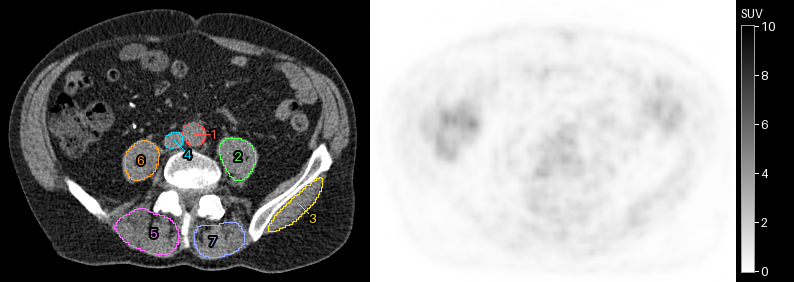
FDG PET/CT, axial slice; CT on the left, PET in inverted gray scale on the right.
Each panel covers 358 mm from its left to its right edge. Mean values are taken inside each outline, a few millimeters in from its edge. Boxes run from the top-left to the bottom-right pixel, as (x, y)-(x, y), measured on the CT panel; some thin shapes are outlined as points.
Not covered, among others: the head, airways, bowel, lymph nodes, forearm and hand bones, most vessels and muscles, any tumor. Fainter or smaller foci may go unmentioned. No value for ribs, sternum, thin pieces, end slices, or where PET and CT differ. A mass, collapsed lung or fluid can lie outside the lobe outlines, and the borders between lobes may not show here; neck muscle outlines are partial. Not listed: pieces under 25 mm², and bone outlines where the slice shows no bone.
Lower abdomen, at the iliac crests.
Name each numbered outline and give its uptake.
1: aorta, SUVmean 1.9
2: left psoas, SUVmean 0.9
3: left gluteus medius, SUVmean 0.7
4: inferior vena cava, SUVmean 1.3
5: right deep back muscles, SUVmean 0.8
6: right psoas, SUVmean 0.7
7: left deep back muscles, SUVmean 0.8
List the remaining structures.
Left ilium: outline (322, 143) (332, 160) (329, 168) (320, 171) (315, 179) (280, 205) (268, 218) (258, 239) (253, 241) (248, 231) (254, 214) (296, 184) (305, 173) (311, 155); SUVmean 1.1
Right ilium: outline (65, 177) (90, 195) (108, 216) (99, 219) (91, 213) (69, 191)
Vertebrae (parts of two levels): (163, 151)-(219, 187) and (154, 191)-(176, 211) and (200, 194)-(224, 217) and (162, 198)-(181, 214) and (199, 203)-(216, 217) and (182, 220)-(188, 231) and (183, 237)-(187, 245); SUVmean 1.9